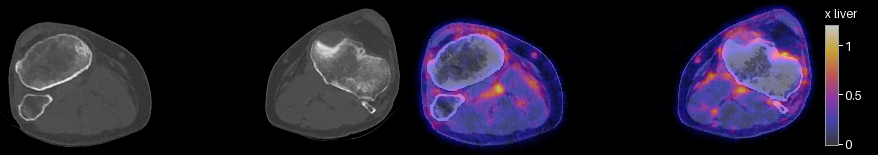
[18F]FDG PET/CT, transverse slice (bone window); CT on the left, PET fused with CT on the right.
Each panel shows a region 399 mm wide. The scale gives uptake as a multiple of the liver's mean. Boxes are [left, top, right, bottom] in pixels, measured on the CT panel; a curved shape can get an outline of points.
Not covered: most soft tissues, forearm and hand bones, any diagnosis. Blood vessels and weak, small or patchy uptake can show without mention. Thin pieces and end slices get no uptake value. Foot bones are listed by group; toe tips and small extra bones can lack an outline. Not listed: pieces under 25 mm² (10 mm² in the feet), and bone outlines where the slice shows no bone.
Level of the knees.
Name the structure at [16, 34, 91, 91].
Right tibia, mean uptake 0.1 times the liver's.
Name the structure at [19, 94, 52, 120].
Right fibula, mean uptake 0.2 times the liver's.
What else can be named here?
Left fibula: [361, 100, 377, 113]
Left tibia: [311, 32, 391, 99]; mean uptake 0.1 times the liver's outside the focus
A focus of increased uptake lies in the left tibia, at [368, 52, 375, 56]; peak uptake 1.1 times the liver's mean. Blood vessels and other physiologic uptake can look like this, as can disease.